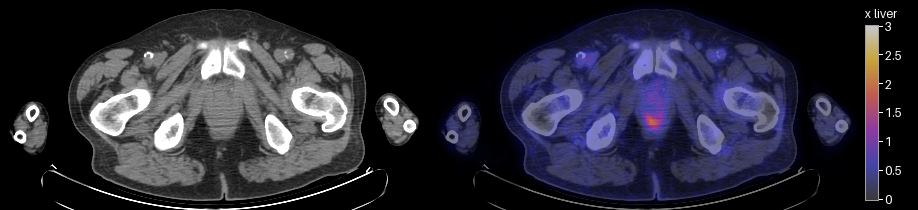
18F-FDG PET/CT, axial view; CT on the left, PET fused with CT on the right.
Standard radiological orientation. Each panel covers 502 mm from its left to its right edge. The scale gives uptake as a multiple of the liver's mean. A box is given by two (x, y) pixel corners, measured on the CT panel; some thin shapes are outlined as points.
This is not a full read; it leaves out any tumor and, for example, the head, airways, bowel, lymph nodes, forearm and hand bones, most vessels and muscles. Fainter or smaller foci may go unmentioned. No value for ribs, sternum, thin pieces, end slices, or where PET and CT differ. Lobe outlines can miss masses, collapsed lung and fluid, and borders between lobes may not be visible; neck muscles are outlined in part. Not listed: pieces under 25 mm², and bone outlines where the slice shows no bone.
Pelvic level.
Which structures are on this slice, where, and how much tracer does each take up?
[{"structure": "left femoral artery", "location": "(285, 49)-(293, 58)"}, {"structure": "right femoral artery", "location": "(144, 52)-(152, 60)"}, {"structure": "left femoral vein", "location": "(274, 49)-(284, 60)"}, {"structure": "right femoral vein", "location": "(155, 54)-(161, 60)"}, {"structure": "left gluteus maximus", "location": "(241, 138)-(345, 180)", "uptake": "about 0.2 x liver"}, {"structure": "right gluteus maximus", "location": "(113, 144)-(201, 183)", "uptake": "about 0.3 x liver"}, {"structure": "left iliopsoas muscle", "location": "(296, 61)-(320, 84)", "uptake": "about 0.2 x liver"}, {"structure": "right iliopsoas muscle", "location": "(121, 67)-(139, 84)", "uptake": "about 0.3 x liver"}, {"structure": "left ischium", "location": "(265, 115)-(291, 153)", "uptake": "about 0.4 x liver"}, {"structure": "left pubis", "location": "(223, 41)-(247, 78)", "uptake": "about 0.4 x liver"}, {"structure": "right ischium", "location": "(154, 114)-(182, 150)", "uptake": "about 0.5 x liver"}, {"structure": "right body of the pubic bone", "location": "(201, 49)-(220, 78)", "uptake": "about 0.5 x liver"}, {"structure": "right pubis", "location": "(200, 43)-(205, 47)"}, {"structure": "left femur", "location": "(291, 86)-(346, 131)", "uptake": "about 0.3 x liver"}, {"structure": "right femur", "location": "(91, 89)-(150, 135)", "uptake": "about 0.3 x liver"}]